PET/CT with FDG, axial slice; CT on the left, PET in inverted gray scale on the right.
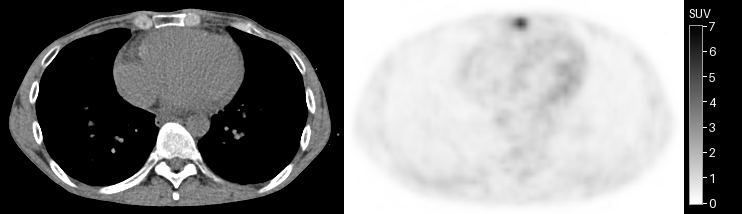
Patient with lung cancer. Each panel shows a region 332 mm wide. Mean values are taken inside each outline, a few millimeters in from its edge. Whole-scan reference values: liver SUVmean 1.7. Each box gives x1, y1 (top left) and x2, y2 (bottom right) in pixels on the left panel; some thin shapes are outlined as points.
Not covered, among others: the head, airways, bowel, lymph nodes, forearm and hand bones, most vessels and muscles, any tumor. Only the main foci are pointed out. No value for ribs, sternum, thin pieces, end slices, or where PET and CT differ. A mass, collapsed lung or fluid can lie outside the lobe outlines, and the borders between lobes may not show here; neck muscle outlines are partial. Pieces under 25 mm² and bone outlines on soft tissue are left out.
The slice passes through the chest.
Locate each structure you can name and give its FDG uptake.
Outlined structures:
- Left lower lobe: x1=199 y1=83 x2=306 y2=184; SUVmean about 0.6, well below the liver
- Right lower lobe: x1=36 y1=83 x2=158 y2=185; SUVmean about 0.5, well below the liver
- Right middle lobe: x1=39 y1=29 x2=129 y2=97; SUVmean about 0.4, well below the liver
- Left upper lobe: x1=228 y1=28 x2=301 y2=97; SUVmean about 0.3, well below the liver
- Myocardium: outline 214,35 227,35 238,43 243,52 244,73 238,88 229,97 210,102 207,98 226,88 236,71 236,57 226,42 211,45 180,68 172,79 170,71 180,57; SUVmean about 1.5, similar to the liver
- Left atrium: x1=162 y1=83 x2=204 y2=110; SUVmean about 1.0, below the liver
- Right atrium: x1=113 y1=55 x2=167 y2=105; SUVmean about 0.9, below the liver
- Left ventricle: x1=173 y1=43 x2=235 y2=97; SUVmean about 1.4, below the liver
- Right ventricle: x1=139 y1=29 x2=213 y2=73; SUVmean about 1.0, below the liver
- Aorta: x1=187 y1=114 x2=210 y2=136; SUVmean about 1.1, below the liver
- Left deep back muscles: x1=182 y1=178 x2=226 y2=202; SUVmean about 0.7
- Right deep back muscles: x1=130 y1=178 x2=170 y2=200; SUVmean about 0.7
- Sternum: x1=152 y1=14 x2=186 y2=27
- Vertebrae (parts of three levels): x1=155 y1=123 x2=196 y2=158 and x1=157 y1=163 x2=167 y2=168 and outline 191,168 194,168 196,173 181,179 176,187 165,176 155,173 155,169 159,169 172,174 179,174 185,169 and x1=174 y1=191 x2=177 y2=199
- Right ribs: x1=42 y1=49 x2=56 y2=67 and x1=30 y1=83 x2=38 y2=102 and x1=33 y1=121 x2=41 y2=143 and outline 153,153 157,158 156,163 135,184 114,192 102,191 138,173 148,163 and x1=51 y1=161 x2=76 y2=187
- Left ribs: x1=291 y1=54 x2=304 y2=73 and x1=307 y1=91 x2=313 y2=113 and x1=301 y1=126 x2=309 y2=150 and x1=195 y1=154 x2=205 y2=171 and x1=259 y1=166 x2=290 y2=191
Focal uptake in the sternum, at x1=173 y1=19 x2=180 y2=26: peak SUV 5.3 in this picture.